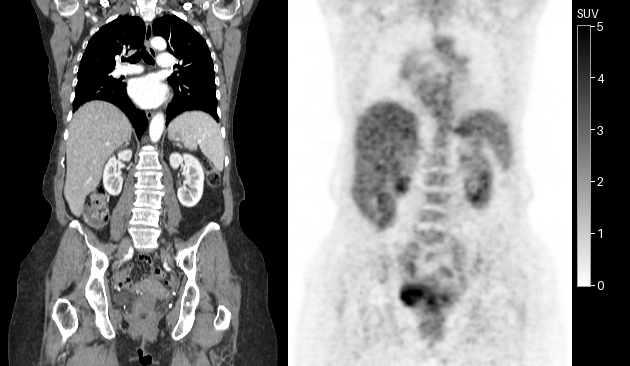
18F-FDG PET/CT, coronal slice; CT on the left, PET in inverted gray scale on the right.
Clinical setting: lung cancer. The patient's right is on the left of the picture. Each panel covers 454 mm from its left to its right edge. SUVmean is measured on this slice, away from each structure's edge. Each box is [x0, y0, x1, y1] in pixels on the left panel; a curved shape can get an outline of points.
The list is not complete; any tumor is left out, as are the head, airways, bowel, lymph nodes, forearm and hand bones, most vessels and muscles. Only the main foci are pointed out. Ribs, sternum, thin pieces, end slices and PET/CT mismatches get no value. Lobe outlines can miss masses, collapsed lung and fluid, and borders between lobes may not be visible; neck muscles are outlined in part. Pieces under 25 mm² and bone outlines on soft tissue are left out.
The plane lies in the middle of the trunk.
Right adrenal gland at [123, 141, 128, 147]. Urinary bladder at [115, 291, 127, 303]. Left kidney, [169, 154, 203, 205], SUVmean about 3.0. Right kidney, [103, 158, 121, 194] and [118, 150, 131, 160], SUVmean about 3.1. Liver [63, 101, 131, 215]: SUVmean about 2.9. Left lower lobe, [166, 75, 217, 125], SUVmean about 0.8. Right lower lobe outline 78,75 96,75 101,79 124,83 126,97 133,108 137,111 142,111 146,118 146,127 139,138 137,138 136,130 128,116 116,104 108,100 92,98 82,102 73,110: SUVmean about 0.7. The right middle lobe is at [90, 71, 114, 80]. Left upper lobe, [153, 15, 213, 83], SUVmean about 0.6. Right upper lobe [78, 17, 144, 74]: SUVmean about 0.6. Spleen, [169, 111, 223, 170], SUVmean about 2.5. Stomach at [169, 130, 180, 140]. Left atrium [128, 75, 165, 108]: SUVmean about 2.4. Aorta [149, 113, 163, 142] and [151, 38, 166, 50]: SUVmean about 2.5. The left iliac vein is at [160, 248, 172, 266]. The right iliac vein is at [118, 236, 129, 258], SUVmean about 2.1. Pulmonary artery, [157, 53, 172, 67] and [116, 66, 141, 74], SUVmean about 2.1. Left gluteus maximus at [233, 289, 234, 294] and [216, 357, 217, 361]. Left gluteus medius, [198, 231, 232, 303], SUVmean about 0.8. Right gluteus medius, [50, 227, 84, 301], SUVmean about 0.7. Right gluteus minimus: outline 87,255 89,255 89,275 86,278 82,292 77,296 64,297 82,279. Left psoas, [163, 163, 179, 230], SUVmean about 1.0. Left iliacus at [181, 233, 199, 245]. Right psoas [109, 171, 133, 237]: SUVmean about 0.8. Right iliopsoas outline 85,229 100,242 110,242 112,244 110,251 107,254 99,251 87,237: SUVmean about 0.9. Left ilium, acetabulum and ischium outline 211,221 216,223 218,228 202,236 195,252 194,282 199,291 199,299 193,312 192,324 185,335 179,339 173,339 171,332 179,318 181,297 188,281 188,276 180,266 178,257 183,250 187,250 197,243 198,238: SUVmean about 1.2. The right ilium, acetabulum and ischium are at outline 73,220 77,221 89,243 105,255 106,266 103,270 102,279 103,290 105,291 106,314 114,332 114,337 110,339 104,337 97,326 96,313 86,297 85,287 92,269 92,252 87,247 85,236 80,234 77,228 70,226, SUVmean about 1.1. Left clavicle: [184, 2, 190, 10]. Right clavicle at [100, 0, 107, 7]. The left femur is at [214, 306, 229, 331], SUVmean about 0.6. The right femur is at [52, 298, 77, 341], SUVmean about 0.7. Left humerus, [212, 0, 238, 20], SUVmean about 0.7. Right humerus [54, 0, 77, 16]: SUVmean about 0.7. The left scapula is at [203, 0, 208, 7]. Vertebrae (parts of 8 levels), [137, 0, 156, 8] and [161, 0, 165, 3] and [140, 8, 154, 20] and [144, 146, 150, 149] and [137, 152, 160, 168] and [134, 171, 162, 187] and [134, 190, 163, 207] and [129, 208, 158, 226] and [129, 227, 159, 247], SUVmean about 2.1. Right ribs: [106, 15, 117, 22] and [90, 28, 98, 35] and [82, 41, 86, 48] and [78, 53, 81, 59] and [73, 66, 77, 72] and [73, 79, 77, 85] and [70, 94, 74, 102] and [67, 113, 70, 121] and [64, 130, 67, 140] and [61, 158, 63, 166]. The left ribs are at [173, 11, 185, 20] and [194, 26, 201, 33] and [206, 39, 210, 46] and [211, 53, 213, 59] and [214, 64, 216, 72] and [214, 77, 218, 85] and [216, 90, 219, 98] and [216, 107, 219, 117] and [221, 128, 224, 138] and [225, 156, 227, 164].
On PET there is increased uptake at [111, 186, 113, 189], in or next to the right kidney (peak SUV 4.6 in this picture).
There is also increased uptake at [140, 297, 145, 303] (peak SUV 4.9 in this picture).